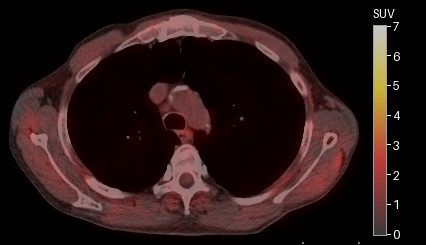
FDG PET/CT, axial slice; PET fused with CT.
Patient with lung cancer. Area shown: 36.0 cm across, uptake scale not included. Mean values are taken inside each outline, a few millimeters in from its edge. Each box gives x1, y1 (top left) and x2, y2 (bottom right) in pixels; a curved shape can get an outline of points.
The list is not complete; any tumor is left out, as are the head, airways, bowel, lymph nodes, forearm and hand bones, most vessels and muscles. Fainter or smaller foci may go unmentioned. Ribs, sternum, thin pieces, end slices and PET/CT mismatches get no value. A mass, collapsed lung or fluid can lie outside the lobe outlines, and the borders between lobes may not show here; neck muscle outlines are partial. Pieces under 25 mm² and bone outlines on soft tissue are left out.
Chest.
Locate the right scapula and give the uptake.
Outline 32,134 46,135 47,150 58,169 79,191 99,203 99,209 74,205 78,197 76,191 58,173 46,151 32,141; mean SUV 0.8.
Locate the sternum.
At x1=158 y1=16 x2=202 y2=41.
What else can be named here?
Aorta: x1=173 y1=91 x2=183 y2=101
Left ribs: x1=256 y1=43 x2=279 y2=61 and x1=290 y1=74 x2=306 y2=94 and x1=300 y1=123 x2=311 y2=159 and x1=202 y1=166 x2=206 y2=176 and x1=234 y1=192 x2=269 y2=204
Lower lobe of the left lung: x1=200 y1=146 x2=292 y2=195; mean SUV 0.3
Upper lobe of the left lung: x1=183 y1=37 x2=303 y2=158; mean SUV 0.2
Upper lobe of the right lung: x1=67 y1=40 x2=183 y2=190; mean SUV 0.3
Left scapula: outline 327,133 335,134 334,144 322,153 307,175 292,190 279,202 274,202 273,199 289,186 293,186 313,163 322,149 323,138
Right paraspinal muscles: x1=146 y1=194 x2=182 y2=215; mean SUV 1.0
Right ribs: x1=115 y1=39 x2=134 y2=51 and x1=76 y1=59 x2=98 y2=82 and x1=59 y1=109 x2=72 y2=162 and x1=163 y1=167 x2=171 y2=180 and x1=89 y1=179 x2=128 y2=198
Vertebrae (parts of two levels): x1=172 y1=145 x2=199 y2=162 and outline 198,159 200,179 215,193 196,190 189,199 186,193 181,195 179,191 169,190 156,198 158,188 172,181 173,166 192,165 and x1=181 y1=194 x2=188 y2=204
Left paraspinal muscles: x1=192 y1=194 x2=222 y2=215; mean SUV 0.8